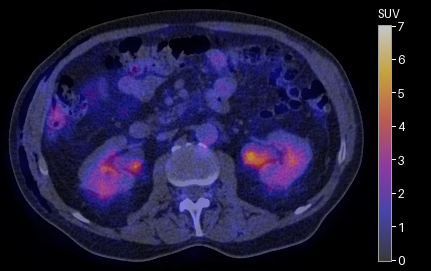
PET/CT with FDG, axial view; PET fused with CT.
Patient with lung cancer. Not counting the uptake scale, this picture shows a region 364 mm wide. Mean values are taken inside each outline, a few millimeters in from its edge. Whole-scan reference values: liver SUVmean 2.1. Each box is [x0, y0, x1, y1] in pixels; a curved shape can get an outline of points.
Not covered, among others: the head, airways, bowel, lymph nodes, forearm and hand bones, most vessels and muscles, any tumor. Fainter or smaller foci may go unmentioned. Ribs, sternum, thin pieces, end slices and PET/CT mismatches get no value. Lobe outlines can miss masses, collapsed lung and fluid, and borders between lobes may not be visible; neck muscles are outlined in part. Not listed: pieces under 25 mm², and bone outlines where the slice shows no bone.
The slice passes through the abdomen.
The left kidney is at [259, 130, 312, 184], SUVmean about 2.4, similar to the liver. Right kidney [78, 136, 134, 195]: SUVmean about 1.9, similar to the liver. Pancreas at [149, 111, 175, 124]. Aorta, [195, 122, 217, 143], SUVmean about 1.5, below the liver. The inferior vena cava is at [158, 131, 174, 140]. Left deep back muscles, [204, 204, 271, 240], SUVmean about 0.7. Right deep back muscles, [127, 211, 189, 241], SUVmean about 0.5. Left psoas, [221, 156, 234, 192], SUVmean about 0.6. Right psoas, [153, 161, 164, 198], SUVmean about 0.4. The vertebra is at [172, 176, 215, 186] and outline 185,199 193,204 199,199 208,199 208,206 202,207 198,215 201,235 196,235 195,222 190,211 179,209 179,205. Right ribs at [41, 168, 47, 173] and [73, 213, 87, 221]. Left ribs: [339, 139, 345, 161] and [296, 204, 311, 212].
On PET there is increased uptake at [246, 151, 264, 165], in or next to the left kidney (peak SUV 5.4 in this picture). On PET there is increased uptake at [133, 163, 138, 169], in or next to the right kidney (peak SUV 5.0 in this picture).